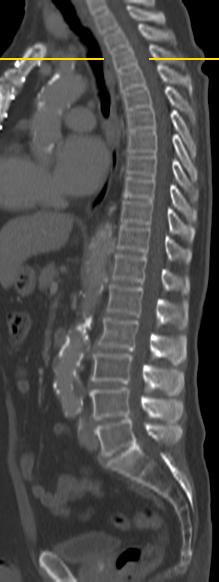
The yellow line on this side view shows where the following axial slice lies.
The line crosses the T3 vertebral body.
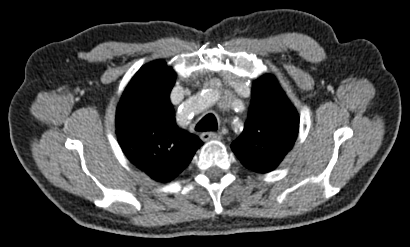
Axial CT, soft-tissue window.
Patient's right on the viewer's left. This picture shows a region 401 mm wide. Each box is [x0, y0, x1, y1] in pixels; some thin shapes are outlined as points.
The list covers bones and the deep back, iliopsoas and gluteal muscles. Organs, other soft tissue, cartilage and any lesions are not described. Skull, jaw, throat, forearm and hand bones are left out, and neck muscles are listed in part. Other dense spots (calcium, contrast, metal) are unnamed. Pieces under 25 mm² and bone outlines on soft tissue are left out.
T3 vertebra at [199, 142, 229, 168] and outline 230,176 235,178 225,185 219,194 221,211 217,213 210,191 196,179 207,180 210,185 219,183. Part of T4: [182, 185, 192, 191] and [197, 176, 207, 179]. Left 1st rib: [236, 53, 266, 80]. The left 2nd rib is at [299, 112, 309, 141]. Left 3rd rib at [265, 171, 286, 181]. Right 1st rib at [171, 55, 187, 74]. The right 2nd rib is at [119, 60, 141, 91]. Right 3rd rib: [108, 135, 129, 170]. Right 4th rib: [164, 183, 180, 191]. Sternum: [181, 45, 239, 73]. Left scapula at outline 343,126 350,128 352,134 340,144 329,176 330,184 338,190 326,196 321,183 304,184 280,201 278,198 283,192 316,176 326,167 334,147 334,132. Right scapula: outline 69,138 81,142 85,165 102,185 130,193 139,207 118,200 106,206 96,204 102,192 84,171 78,152 66,146. Left deep back muscles: [222, 182, 252, 207]. The right deep back muscles are at [179, 186, 210, 208].